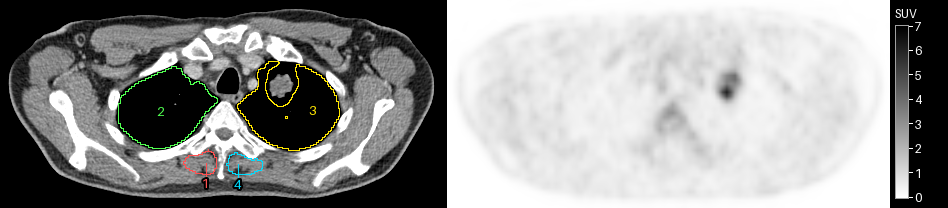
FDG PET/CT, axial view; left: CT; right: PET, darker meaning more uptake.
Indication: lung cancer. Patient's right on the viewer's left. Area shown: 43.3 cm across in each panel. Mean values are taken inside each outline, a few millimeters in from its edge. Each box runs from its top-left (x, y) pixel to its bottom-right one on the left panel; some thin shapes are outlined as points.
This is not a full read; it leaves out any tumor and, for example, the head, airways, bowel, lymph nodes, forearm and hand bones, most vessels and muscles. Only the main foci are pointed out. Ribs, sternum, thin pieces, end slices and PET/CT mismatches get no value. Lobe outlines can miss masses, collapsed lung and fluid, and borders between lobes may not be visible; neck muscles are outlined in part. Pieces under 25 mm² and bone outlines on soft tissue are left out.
The slice passes through the chest.
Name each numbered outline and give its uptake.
1: right deep back muscles, SUVmean about 0.8
2: right upper lobe, SUVmean about 0.5
3: left upper lobe, SUVmean about 0.4
4: left deep back muscles, SUVmean about 0.7
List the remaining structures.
Left clavicle: (245, 31) to (264, 51); SUVmean about 0.8
Right clavicle: (180, 37) to (211, 59); SUVmean about 0.9
Left scapula: outline (382, 98) (391, 99) (393, 105) (379, 118) (362, 150) (361, 161) (367, 166) (366, 170) (357, 174) (345, 166) (340, 167) (316, 184) (320, 171) (351, 153) (368, 135) (374, 105); SUVmean about 0.7
Right scapula: outline (58, 90) (69, 97) (79, 129) (131, 166) (138, 174) (138, 180) (117, 160) (92, 147) (85, 153) (83, 168) (70, 162) (74, 144) (65, 118) (49, 100); SUVmean about 0.9
Sternum: (203, 25) to (249, 43)
Vertebrae (parts of two levels): (208, 101) to (242, 128) and outline (209, 132) (213, 132) (218, 140) (225, 143) (237, 134) (257, 154) (248, 157) (236, 145) (226, 144) (222, 147) (216, 140) (209, 142) (199, 153) (191, 153) (197, 143) (206, 140) and (218, 146) to (227, 177); SUVmean about 2.2
Right ribs: outline (166, 54) (174, 54) (176, 62) (161, 70) (152, 71) (150, 74) (140, 77) (141, 72) (153, 68) (158, 60) and (109, 91) to (119, 110) and (108, 124) to (122, 144) and outline (205, 125) (207, 129) (204, 135) (185, 153) (159, 160) (148, 160) (140, 156) (173, 148) (197, 135)
Left ribs: (269, 38) to (302, 62) and (326, 72) to (344, 94) and (339, 109) to (351, 131) and (241, 125) to (273, 152) and (295, 145) to (330, 160)
A focus of increased uptake lies in the left lung field, in or next to the left upper lobe, at (272, 73) to (291, 99); peak SUV 6.0 in this picture.